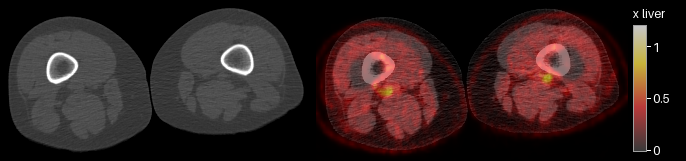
FDG PET/CT, axial slice (bone window); left: CT; right: fused PET/CT.
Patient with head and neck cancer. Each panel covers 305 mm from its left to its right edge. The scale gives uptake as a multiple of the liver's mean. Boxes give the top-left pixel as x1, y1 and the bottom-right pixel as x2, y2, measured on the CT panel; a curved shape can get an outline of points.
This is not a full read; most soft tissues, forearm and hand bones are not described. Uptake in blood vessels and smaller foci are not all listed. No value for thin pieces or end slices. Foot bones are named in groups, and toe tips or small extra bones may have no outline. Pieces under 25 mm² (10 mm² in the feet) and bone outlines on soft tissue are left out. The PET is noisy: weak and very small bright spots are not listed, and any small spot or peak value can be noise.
The slice passes through the thighs.
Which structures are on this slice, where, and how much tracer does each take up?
| Structure | Location | Uptake |
|---|---|---|
| left femur | x1=220 y1=43 x2=253 y2=76 | mean uptake 0.2 times the liver's |
| right femur | x1=45 y1=51 x2=78 y2=84 | mean uptake 0.2 times the liver's |